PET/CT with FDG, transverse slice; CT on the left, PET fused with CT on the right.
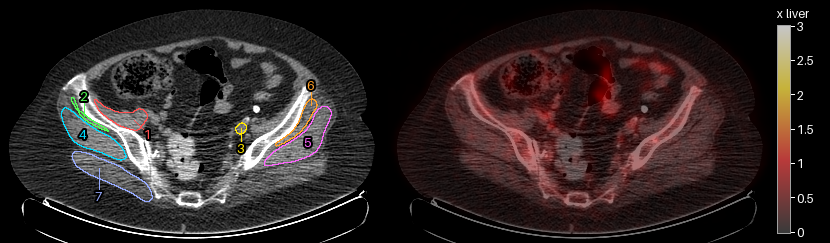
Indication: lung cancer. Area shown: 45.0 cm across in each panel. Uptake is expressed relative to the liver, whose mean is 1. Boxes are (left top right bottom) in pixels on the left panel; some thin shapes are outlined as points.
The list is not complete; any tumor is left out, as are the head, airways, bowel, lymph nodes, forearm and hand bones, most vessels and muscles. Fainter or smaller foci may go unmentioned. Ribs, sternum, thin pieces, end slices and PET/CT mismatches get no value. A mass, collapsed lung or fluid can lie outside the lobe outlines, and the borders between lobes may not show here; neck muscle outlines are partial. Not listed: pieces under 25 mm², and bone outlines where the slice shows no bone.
The slice passes through the pelvis.
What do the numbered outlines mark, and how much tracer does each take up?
1: right iliopsoas, mean uptake 0.4 times the liver's
2: right gluteus minimus
3: left iliac vein
4: right gluteus medius, mean uptake 0.3 times the liver's
5: left gluteus medius, mean uptake 0.2 times the liver's
6: left gluteus minimus
7: right gluteus maximus, mean uptake 0.3 times the liver's
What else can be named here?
Left iliac artery: (242 117 248 123)
Right iliac artery: (147 111 153 116)
Right iliac vein: (151 115 159 124)
Left gluteus maximus: outline 313,160 320,160 322,168 309,179 263,192 240,204 229,201 230,196 242,184 259,175; mean uptake 0.2 times the liver's
Left iliopsoas: outline 296,93 296,102 277,126 261,135 252,131 252,119 272,117; mean uptake 0.3 times the liver's
Left ilium: outline 306,86 312,91 293,129 271,144 252,167 245,169 244,153 256,139 284,120; mean uptake 0.5 times the liver's
Right ilium: outline 81,74 84,76 89,98 98,111 112,122 133,131 143,140 148,171 140,170 130,159 123,140 114,130 87,116 74,92 64,89 71,79; mean uptake 0.6 times the liver's
Sacrum: outline 146,142 147,142 148,144 150,152 152,154 154,154 154,156 151,159 151,163 150,164 156,171 156,173 158,175 160,181 164,185 164,188 166,191 173,197 177,197 179,194 182,192 198,193 200,196 200,198 203,201 199,206 193,206 192,205 187,205 186,204 179,204 173,197 167,196 166,195 163,195 158,198 155,196 155,193 152,189 150,184 151,183 151,170 150,169 150,166 151,165 149,162 150,161 147,155 147,149 145,144 and (208 186 227 202); mean uptake 0.4 times the liver's